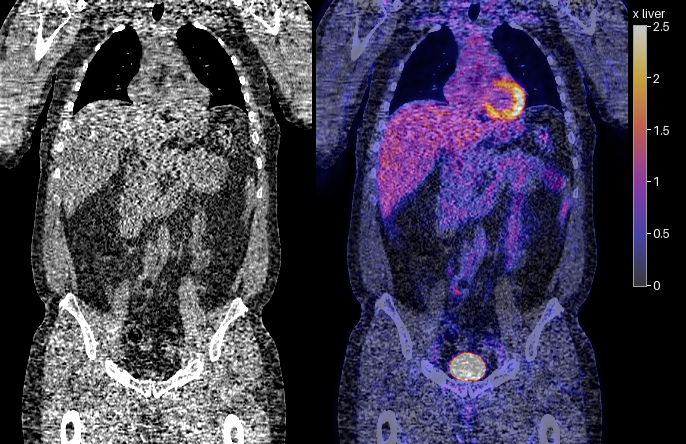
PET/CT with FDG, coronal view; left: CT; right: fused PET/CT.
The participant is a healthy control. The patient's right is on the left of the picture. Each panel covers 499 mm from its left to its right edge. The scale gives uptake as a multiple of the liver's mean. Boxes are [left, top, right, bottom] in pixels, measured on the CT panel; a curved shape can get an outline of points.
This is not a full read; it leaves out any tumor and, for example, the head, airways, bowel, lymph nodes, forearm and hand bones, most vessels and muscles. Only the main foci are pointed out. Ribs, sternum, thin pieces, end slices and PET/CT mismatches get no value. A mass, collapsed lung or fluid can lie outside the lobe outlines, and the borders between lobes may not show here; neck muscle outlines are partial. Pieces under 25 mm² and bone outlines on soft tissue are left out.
The plane lies in the middle of the trunk.
The bladder is at [143, 369, 156, 376]. Liver, [60, 101, 181, 219], mean uptake on this slice 1.0 times the whole liver's mean. Lower lobe of the left lung at [238, 106, 246, 113]. Middle lobe of the right lung, [73, 75, 132, 115], about 0.2 x liver. Upper lobe of the left lung, [177, 26, 244, 107], about 0.2 x liver. Upper lobe of the right lung [86, 29, 140, 75]: about 0.2 x liver. Pancreas, [135, 151, 185, 203], about 0.6 x liver. Stomach with its contents [180, 119, 209, 143]: about 0.8 x liver. Right lobe of the thyroid at [146, 3, 150, 6]. The heart muscle is at outline 190,81 201,84 207,89 209,97 207,106 203,113 195,118 175,118 169,113 166,105 167,101 175,111 181,114 190,113 200,106 202,94 195,87 185,85 186,82, about 2.2 x liver. Left atrium: [169, 84, 180, 94]. Right atrium, [129, 73, 163, 110], about 0.9 x liver. The left ventricle is at [167, 85, 201, 113], about 1.1 x liver. Aorta, [142, 42, 170, 80] and [157, 227, 169, 251] and [161, 79, 169, 87], about 0.8 x liver. The left common iliac artery is at outline 163,252 167,252 167,258 163,267 157,274 156,285 154,285 151,277. The left external iliac artery is at [178, 340, 184, 345]. Right iliac artery at [136, 273, 148, 292]. Right common iliac artery: [154, 249, 160, 257]. Right external iliac artery: [120, 337, 123, 342]. The left external iliac vein is at [178, 346, 187, 359]. The right external iliac vein is at [117, 343, 123, 358]. Right common iliac vein at [143, 265, 148, 272]. IVC: [144, 243, 153, 263]. Portal or splenic vein at [126, 142, 131, 148]. The pulmonary artery is at [163, 54, 182, 71], about 0.8 x liver. The left gluteus medius is at [229, 317, 258, 368], about 0.2 x liver. The right gluteus medius is at [44, 319, 69, 376], about 0.2 x liver. Left gluteus minimus [222, 327, 234, 357] and [233, 365, 238, 371]: about 0.2 x liver. Right gluteus minimus [69, 315, 81, 358]: about 0.2 x liver. The left iliopsoas muscle is at [179, 278, 229, 355] and [211, 377, 231, 406], about 0.2 x liver. Right iliopsoas muscle, [79, 283, 126, 358] and [80, 385, 93, 402], about 0.2 x liver. Left pelvic bone outline 194,359 203,360 203,370 196,379 183,383 181,386 173,386 158,398 153,396 153,381 168,380 186,363: about 0.4 x liver. Left iliac bone, outline 238,296 243,305 246,306 246,311 243,316 233,318 229,322 220,341 218,357 211,361 208,358 211,338 221,326 230,308 230,303, about 0.3 x liver. The right iliac bone is at outline 66,293 72,293 75,297 79,311 95,340 95,358 93,359 87,355 79,322 69,311 59,307 59,303 65,298, about 0.3 x liver. The right pelvic bone is at outline 105,359 112,360 119,369 128,372 135,380 149,381 149,396 143,396 130,387 110,379 104,371 102,362, about 0.5 x liver. Right clavicle: [99, 0, 106, 2]. Left femur [223, 413, 243, 443]: about 0.2 x liver. The right femur is at [60, 409, 80, 443], about 0.2 x liver. The left humerus is at [249, 0, 281, 36], about 0.2 x liver. Right humerus [35, 0, 70, 61]: about 0.2 x liver. Left scapula at [233, 0, 242, 5]. Right scapula: [77, 0, 84, 9]. Right ribs: [112, 25, 123, 31] and [94, 44, 99, 50] and [82, 63, 87, 69] and [75, 82, 79, 90] and [68, 101, 72, 110] and [63, 120, 67, 128] and [57, 142, 62, 150] and [55, 169, 59, 176] and [53, 195, 59, 201]. Left ribs: [194, 22, 205, 28] and [218, 38, 223, 44] and [230, 56, 235, 63] and [239, 76, 243, 83] and [244, 94, 248, 100] and [249, 111, 253, 121] and [252, 132, 257, 141] and [257, 157, 260, 168] and [258, 188, 260, 197].
Increased uptake in or close to the bladder lies at [133, 353, 168, 380]; peak above the display maximum of 2.5 x liver. The bladder's uptake reaches beyond its CT outline.